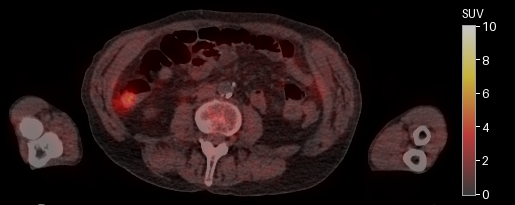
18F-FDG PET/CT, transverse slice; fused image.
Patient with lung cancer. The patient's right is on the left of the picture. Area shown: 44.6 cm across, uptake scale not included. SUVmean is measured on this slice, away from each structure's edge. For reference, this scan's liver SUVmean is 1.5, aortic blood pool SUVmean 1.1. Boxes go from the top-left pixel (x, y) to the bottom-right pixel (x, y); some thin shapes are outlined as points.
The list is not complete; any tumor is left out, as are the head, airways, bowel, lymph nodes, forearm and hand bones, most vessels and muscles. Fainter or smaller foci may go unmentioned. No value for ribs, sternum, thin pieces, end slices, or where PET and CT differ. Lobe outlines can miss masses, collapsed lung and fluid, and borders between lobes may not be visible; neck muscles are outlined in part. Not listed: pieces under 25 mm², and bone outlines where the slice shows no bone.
The slice passes through the abdomen.
Outlined structures:
- Right kidney: (146, 108) to (154, 117)
- Aorta: (218, 81) to (233, 95)
- IVC: (198, 84) to (214, 97)
- Left paraspinal muscles: (218, 152) to (280, 184); mean SUV 0.9
- Right paraspinal muscles: (146, 145) to (203, 180); mean SUV 0.8
- Left psoas muscle: (243, 107) to (260, 141); mean SUV 1.2
- Right psoas muscle: (171, 104) to (193, 132); mean SUV 1.1
- Vertebra: (195, 99) to (240, 135) and (201, 142) to (226, 184); mean SUV 1.8
Further areas of uptake in the abdomen or pelvis: (125, 95) to (131, 101); SUV up to 4.6 here.